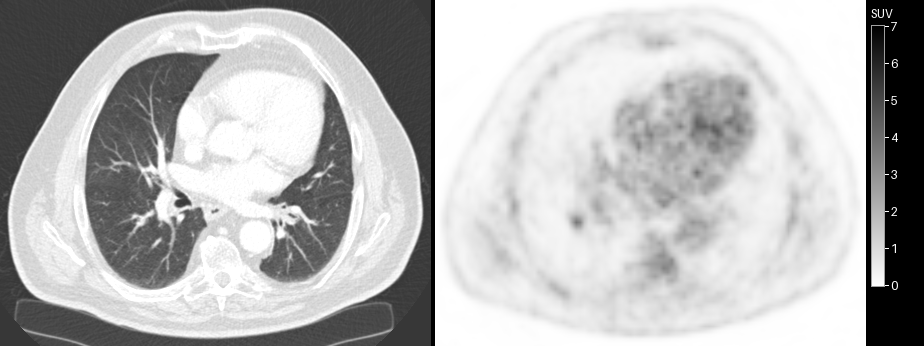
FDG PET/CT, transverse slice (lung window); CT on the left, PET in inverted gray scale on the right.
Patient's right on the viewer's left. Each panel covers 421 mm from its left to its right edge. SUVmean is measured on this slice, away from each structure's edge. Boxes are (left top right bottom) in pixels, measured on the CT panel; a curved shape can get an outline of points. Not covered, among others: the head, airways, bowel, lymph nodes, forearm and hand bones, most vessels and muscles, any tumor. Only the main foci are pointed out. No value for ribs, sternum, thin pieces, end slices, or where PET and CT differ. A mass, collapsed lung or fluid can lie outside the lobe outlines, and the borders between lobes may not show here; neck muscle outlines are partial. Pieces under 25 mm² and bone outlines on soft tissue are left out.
The slice passes through the chest.
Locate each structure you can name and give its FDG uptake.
Left lower lobe, (260 192 351 282), SUVmean about 0.6. Right lower lobe, (86 183 206 288), SUVmean about 0.5. The right middle lobe is at (86 54 219 196), SUVmean about 0.5. Left upper lobe, (276 83 352 200), SUVmean about 0.5. Myocardium (250 78 322 167): SUVmean about 2.6. Left atrium (201 155 275 202): SUVmean about 2.2. Right atrium (176 97 214 150): SUVmean about 2.1. Left ventricle, (270 89 309 154) and (249 132 257 147), SUVmean about 3.0. Right ventricle (210 69 289 124): SUVmean about 1.9. The aorta is at (207 121 249 157) and (240 221 271 251), SUVmean about 2.2. The left deep back muscles are at (227 297 269 313), SUVmean about 0.9. Right deep back muscles (169 297 214 316): SUVmean about 0.8. The left scapula is at outline 384,213 389,217 387,222 367,248 357,255 357,250 369,241 379,217. Right scapula: outline 46,222 54,228 61,241 83,261 83,264 77,263 65,249 46,233 44,230. Sternum at (200 29 240 49). The vertebrae (parts of two levels) are at (185 237 261 299) and (217 297 224 308), SUVmean about 2.0. Right ribs at outline 103,89 105,89 105,96 92,123 88,142 79,153 79,141 87,118 and (75 189 89 248) and (191 269 201 279) and (107 277 190 301). Left ribs at outline 306,45 309,46 308,53 336,83 342,95 343,104 323,75 313,65 309,55 304,53 301,48 and (350 125 362 160) and outline 358,189 362,189 362,208 351,244 325,282 313,288 337,264 343,253 353,200 and (243 267 268 291).